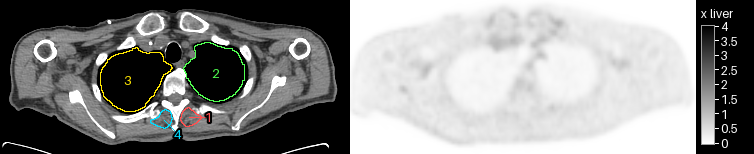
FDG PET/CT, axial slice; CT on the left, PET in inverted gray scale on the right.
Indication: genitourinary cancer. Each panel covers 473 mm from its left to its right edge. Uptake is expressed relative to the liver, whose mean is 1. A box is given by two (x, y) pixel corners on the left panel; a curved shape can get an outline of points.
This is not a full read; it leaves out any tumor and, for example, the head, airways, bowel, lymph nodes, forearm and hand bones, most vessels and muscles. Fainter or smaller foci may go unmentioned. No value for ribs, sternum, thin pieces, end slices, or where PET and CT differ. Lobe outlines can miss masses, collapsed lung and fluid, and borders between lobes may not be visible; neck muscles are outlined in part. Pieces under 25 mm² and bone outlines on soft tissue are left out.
Thoracic level.
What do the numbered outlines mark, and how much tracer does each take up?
1: left deep back muscles, mean uptake 0.5 times the liver's
2: left upper lobe, mean uptake 0.1 times the liver's
3: right upper lobe, mean uptake 0.1 times the liver's
4: right deep back muscles, mean uptake 0.5 times the liver's
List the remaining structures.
Left clavicle: (181, 13)-(209, 32); mean uptake 0.6 times the liver's
Right clavicle: (135, 14)-(163, 35); mean uptake 0.6 times the liver's
Left humerus: (289, 38)-(310, 59); mean uptake 0.4 times the liver's
Right humerus: (34, 39)-(56, 61); mean uptake 0.4 times the liver's
Left scapula: outline (275, 76) (285, 77) (283, 85) (276, 87) (265, 102) (249, 112) (242, 119) (239, 127) (234, 129) (233, 127) (242, 116) (265, 100); mean uptake 0.4 times the liver's
Right scapula: outline (73, 90) (78, 90) (90, 115) (100, 126) (110, 131) (114, 135) (113, 137) (105, 133) (93, 121) (80, 103) (71, 102) (69, 94); mean uptake 0.4 times the liver's
Vertebrae (parts of two levels): (163, 73)-(184, 95) and outline (186, 100) (189, 101) (179, 113) (178, 121) (175, 124) (175, 127) (177, 128) (174, 130) (172, 126) (176, 121) (173, 114) (169, 108) (162, 105) (168, 105) (173, 108) (178, 107) (181, 102) and (162, 100)-(170, 105) and (192, 108)-(198, 113) and (151, 109)-(159, 118); mean uptake 0.7 times the liver's
Right ribs: (118, 37)-(135, 49) and (96, 53)-(106, 64) and (92, 84)-(100, 99) and outline (153, 103) (156, 104) (148, 116) (128, 122) (119, 121) (112, 117) (133, 116)
Left ribs: (212, 34)-(228, 43) and (240, 45)-(250, 60) and (242, 77)-(252, 96) and (199, 106)-(223, 112)